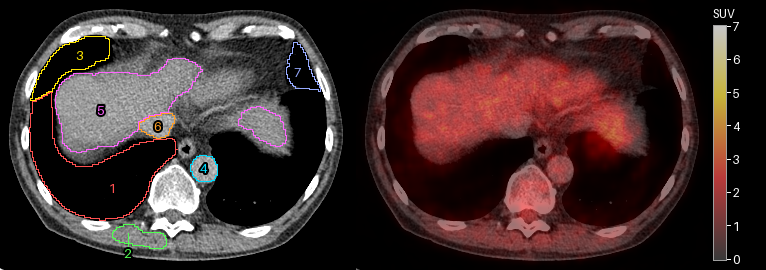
FDG PET/CT, axial slice; left: CT; right: fused PET/CT.
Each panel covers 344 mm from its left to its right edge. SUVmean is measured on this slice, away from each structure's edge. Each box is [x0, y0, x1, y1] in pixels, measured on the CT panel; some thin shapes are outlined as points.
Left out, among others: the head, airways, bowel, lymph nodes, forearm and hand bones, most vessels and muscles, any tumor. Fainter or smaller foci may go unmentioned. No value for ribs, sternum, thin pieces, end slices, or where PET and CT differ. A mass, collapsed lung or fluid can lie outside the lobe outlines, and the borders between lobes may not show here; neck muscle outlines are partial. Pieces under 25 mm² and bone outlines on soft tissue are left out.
Level of the lung bases and upper abdomen.
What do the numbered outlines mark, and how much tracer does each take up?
1: right lower lobe, SUVmean 0.4
2: right deep back muscles, SUVmean 1.4
3: right middle lobe, SUVmean 0.4
4: aorta, SUVmean 1.6
5: liver, SUVmean 2.1
6: inferior vena cava, SUVmean 1.4
7: left upper lobe, SUVmean 0.2
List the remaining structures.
Left lower lobe: [207, 89, 325, 225]; SUVmean 0.3
Right ventricle: [193, 70, 245, 100]
Left deep back muscles: [176, 229, 240, 251]; SUVmean 1.2
Vertebra: [149, 164, 198, 212] and [152, 219, 192, 237]; SUVmean 1.8
Right ribs: [62, 26, 82, 41] and [26, 70, 37, 95] and [21, 126, 28, 148] and [38, 179, 51, 203] and [82, 221, 108, 229]
Left ribs: [281, 27, 292, 39] and [316, 66, 328, 98] and [326, 127, 332, 149] and [304, 175, 317, 198] and [243, 226, 269, 235]